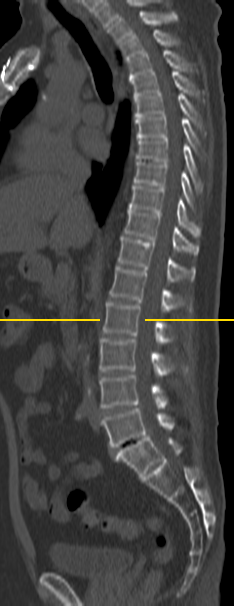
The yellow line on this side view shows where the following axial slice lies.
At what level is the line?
The line runs through the body of L2.
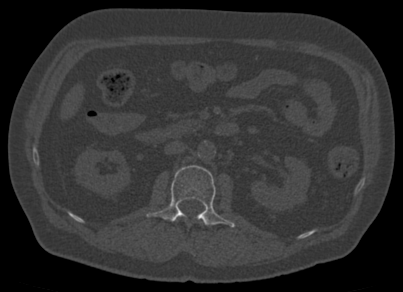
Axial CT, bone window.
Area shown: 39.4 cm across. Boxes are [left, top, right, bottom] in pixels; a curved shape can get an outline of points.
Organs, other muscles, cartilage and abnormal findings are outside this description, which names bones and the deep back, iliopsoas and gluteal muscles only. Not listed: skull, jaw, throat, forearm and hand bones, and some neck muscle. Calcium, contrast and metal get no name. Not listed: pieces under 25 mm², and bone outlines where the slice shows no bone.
L2 at outline 191,165 210,172 215,188 212,208 222,219 234,223 234,227 223,222 205,224 203,219 196,218 205,206 195,198 182,199 177,205 186,218 178,216 171,221 147,214 163,211 170,205 171,183 176,171. Left rib 11 at [355, 177, 364, 193]. Left rib 12: [298, 229, 317, 238]. Right rib 11: [33, 145, 38, 164]. The right rib 12 is at [67, 211, 83, 222]. Left paraspinal muscles: [193, 226, 278, 265]. Right paraspinal muscles at [101, 220, 181, 258]. Left psoas muscle at [219, 174, 230, 208]. The right psoas muscle is at [153, 174, 166, 204].